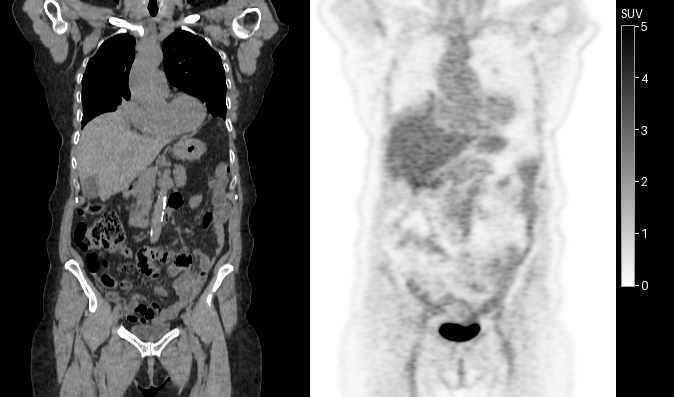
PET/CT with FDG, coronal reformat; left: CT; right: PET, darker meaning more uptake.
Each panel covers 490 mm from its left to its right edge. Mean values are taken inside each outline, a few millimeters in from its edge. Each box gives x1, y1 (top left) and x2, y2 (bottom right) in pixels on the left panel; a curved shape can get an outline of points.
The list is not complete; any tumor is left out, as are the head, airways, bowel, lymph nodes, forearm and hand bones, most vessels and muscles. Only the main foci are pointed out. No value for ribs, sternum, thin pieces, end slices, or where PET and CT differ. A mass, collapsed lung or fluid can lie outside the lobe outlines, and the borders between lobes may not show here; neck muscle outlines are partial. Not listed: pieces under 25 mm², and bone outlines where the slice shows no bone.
The plane lies in the front part of the trunk.
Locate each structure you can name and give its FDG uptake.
The bladder is at x1=131 y1=323 x2=168 y2=340, peak above the display maximum of SUV 5. The gallbladder is at x1=81 y1=177 x2=99 y2=198, mean SUV 0.9. The liver is at x1=76 y1=112 x2=169 y2=196, mean SUV 2.5. Lower lobe of the right lung: x1=82 y1=111 x2=103 y2=127. Middle lobe of the right lung, x1=81 y1=90 x2=129 y2=111, mean SUV 0.8. Upper lobe of the left lung x1=162 y1=30 x2=226 y2=117: mean SUV 0.5. Upper lobe of the right lung x1=82 y1=33 x2=134 y2=92: mean SUV 0.4. Pancreas, x1=133 y1=169 x2=154 y2=212 and x1=173 y1=165 x2=186 y2=187, mean SUV 1.6. The stomach with its contents is at x1=173 y1=137 x2=204 y2=161, mean SUV 1.5. The left lobe of the thyroid is at x1=152 y1=5 x2=165 y2=22. Right lobe of the thyroid: x1=141 y1=5 x2=151 y2=20. The heart muscle is at outline 176,93 191,95 203,105 206,115 203,124 198,129 194,131 175,131 166,125 160,117 161,114 167,114 176,125 182,128 190,128 199,120 201,115 199,109 189,99 183,97 172,106 166,103 168,98, mean SUV 1.6. Right atrium, x1=119 y1=98 x2=148 y2=129, mean SUV 1.8. Left ventricle, x1=161 y1=98 x2=200 y2=127, mean SUV 1.7. The right ventricle is at x1=141 y1=114 x2=176 y2=136, mean SUV 1.8. Aorta, x1=129 y1=46 x2=162 y2=108 and x1=151 y1=179 x2=167 y2=238, mean SUV 2.0. Left external iliac or femoral artery: x1=185 y1=307 x2=190 y2=313. Right external iliac or femoral artery at x1=113 y1=306 x2=118 y2=312. Left external iliac or femoral vein: x1=182 y1=313 x2=195 y2=343. Right external iliac or femoral vein: x1=112 y1=311 x2=118 y2=322. The pulmonary artery is at x1=152 y1=72 x2=168 y2=96, mean SUV 1.9. The right gluteus medius is at x1=55 y1=281 x2=71 y2=320, mean SUV 0.8. Left gluteus minimus: x1=220 y1=279 x2=228 y2=292. Right gluteus minimus, x1=69 y1=274 x2=84 y2=312, mean SUV 0.8. Left iliopsoas muscle x1=192 y1=276 x2=215 y2=343: mean SUV 1.1. Right iliopsoas muscle x1=84 y1=283 x2=111 y2=350: mean SUV 1.0. Left pubis outline 173,328 177,328 178,335 164,344 159,356 151,354 151,344 156,343: mean SUV 1.6. Left iliac bone outline 226,263 231,265 232,270 221,279 217,289 213,291 218,277 218,271 and x1=208 y1=297 x2=209 y2=301: mean SUV 1.3. The right iliac bone is at outline 68,260 74,260 77,263 82,277 93,293 95,299 93,312 89,310 88,297 78,279 71,271 65,268 65,263, mean SUV 1.2. The right pubis is at outline 120,327 125,328 127,332 142,343 148,344 148,356 141,356 140,351 131,342 119,335 118,330, mean SUV 1.6. Left clavicle at x1=184 y1=16 x2=198 y2=24. Right clavicle, outline 110,18 122,19 132,26 141,26 142,34 136,29 128,29 127,27 114,25 110,22, mean SUV 0.8. The left humerus is at x1=232 y1=7 x2=259 y2=38, mean SUV 0.5. Right humerus x1=44 y1=0 x2=66 y2=34: mean SUV 0.8. Right ribs at x1=115 y1=30 x2=125 y2=34 and x1=98 y1=40 x2=101 y2=46 and x1=83 y1=60 x2=87 y2=68 and x1=77 y1=74 x2=81 y2=83 and x1=77 y1=93 x2=80 y2=103 and x1=77 y1=111 x2=81 y2=122 and x1=74 y1=132 x2=78 y2=143 and x1=72 y1=158 x2=75 y2=168 and x1=73 y1=181 x2=78 y2=187. Left ribs at x1=181 y1=26 x2=194 y2=34 and x1=205 y1=39 x2=211 y2=45 and x1=219 y1=51 x2=225 y2=59 and x1=223 y1=63 x2=227 y2=71 and x1=226 y1=79 x2=229 y2=89 and x1=226 y1=98 x2=229 y2=108 and x1=226 y1=119 x2=231 y2=131 and x1=230 y1=151 x2=233 y2=162 and x1=230 y1=177 x2=235 y2=187.